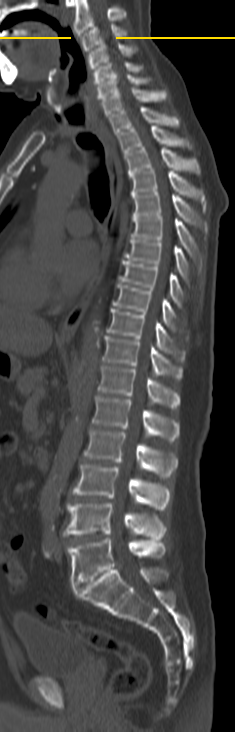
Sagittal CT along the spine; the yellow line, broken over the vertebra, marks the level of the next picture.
The line crosses the C3 vertebral body.
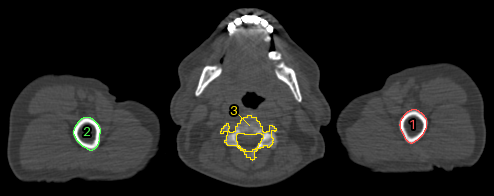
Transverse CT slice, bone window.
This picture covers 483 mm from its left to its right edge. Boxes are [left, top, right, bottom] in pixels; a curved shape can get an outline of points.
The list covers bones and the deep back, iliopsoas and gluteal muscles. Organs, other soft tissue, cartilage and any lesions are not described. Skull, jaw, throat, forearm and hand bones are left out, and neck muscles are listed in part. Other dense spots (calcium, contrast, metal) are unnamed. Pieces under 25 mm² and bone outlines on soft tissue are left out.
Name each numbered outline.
1: left humerus
2: right humerus
3: C3 vertebra